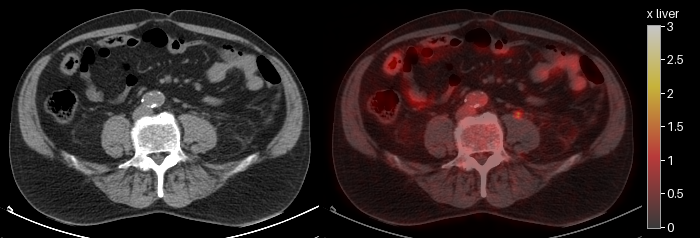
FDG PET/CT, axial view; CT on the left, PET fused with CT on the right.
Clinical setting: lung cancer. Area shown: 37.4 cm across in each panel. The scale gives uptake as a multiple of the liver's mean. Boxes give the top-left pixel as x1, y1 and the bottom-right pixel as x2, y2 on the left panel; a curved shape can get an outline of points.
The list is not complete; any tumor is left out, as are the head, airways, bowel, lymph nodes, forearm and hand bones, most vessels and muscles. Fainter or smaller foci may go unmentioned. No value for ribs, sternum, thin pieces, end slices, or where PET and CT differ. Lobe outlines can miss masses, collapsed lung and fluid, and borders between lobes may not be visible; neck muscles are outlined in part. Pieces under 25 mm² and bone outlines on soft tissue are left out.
Abdomen.
Structures:
- Left common iliac artery: x1=155 y1=94 x2=163 y2=106
- Right common iliac artery: x1=143 y1=94 x2=154 y2=107
- Inferior vena cava: x1=134 y1=106 x2=147 y2=114
- Left deep back muscles: x1=166 y1=167 x2=216 y2=205; mean uptake 0.3 times the liver's
- Right deep back muscles: x1=98 y1=172 x2=155 y2=205; mean uptake 0.3 times the liver's
- Left psoas: x1=181 y1=115 x2=214 y2=153; mean uptake 0.2 times the liver's
- Right psoas: x1=103 y1=117 x2=130 y2=155; mean uptake 0.3 times the liver's
- Left ilium: x1=236 y1=156 x2=253 y2=169
- Vertebra: x1=120 y1=117 x2=186 y2=196; mean uptake 0.6 times the liver's